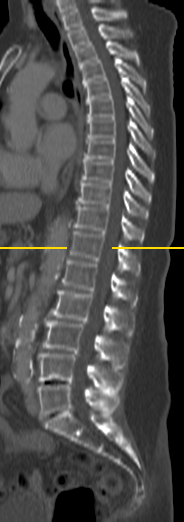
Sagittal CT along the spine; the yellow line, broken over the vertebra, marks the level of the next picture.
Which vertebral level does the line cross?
Level: T12.
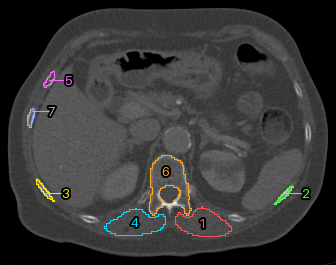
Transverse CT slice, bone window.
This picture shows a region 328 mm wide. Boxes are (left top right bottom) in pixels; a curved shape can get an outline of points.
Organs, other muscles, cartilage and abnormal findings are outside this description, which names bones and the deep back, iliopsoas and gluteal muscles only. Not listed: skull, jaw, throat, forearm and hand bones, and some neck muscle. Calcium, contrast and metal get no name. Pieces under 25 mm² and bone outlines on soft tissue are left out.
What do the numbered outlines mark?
1: left paraspinal muscles
2: left rib 10
3: right rib 10
4: right paraspinal muscles
5: right rib 8
6: T12
7: right rib 9
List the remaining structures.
Left rib 8: (295 82 302 96)
Left rib 9: (306 125 309 144)
Left rib 11: (227 214 243 221)
Right rib 11: (81 216 99 222)
Right rib 12: (140 191 148 202)